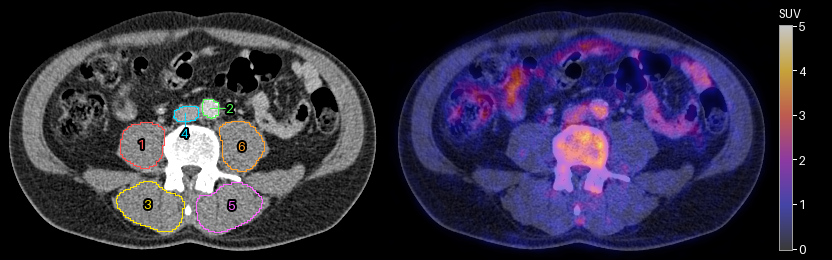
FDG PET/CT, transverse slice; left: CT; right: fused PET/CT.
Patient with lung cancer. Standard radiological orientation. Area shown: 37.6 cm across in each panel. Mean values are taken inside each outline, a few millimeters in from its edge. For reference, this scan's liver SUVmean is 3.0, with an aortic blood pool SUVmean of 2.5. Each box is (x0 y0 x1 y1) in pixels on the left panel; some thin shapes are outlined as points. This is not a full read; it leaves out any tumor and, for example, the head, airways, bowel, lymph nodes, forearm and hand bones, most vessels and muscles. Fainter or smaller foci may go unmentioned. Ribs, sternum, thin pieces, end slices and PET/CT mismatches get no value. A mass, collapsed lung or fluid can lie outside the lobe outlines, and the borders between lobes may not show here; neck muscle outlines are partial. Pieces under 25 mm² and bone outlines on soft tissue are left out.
Abdominal level.
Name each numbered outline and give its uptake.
1: right psoas, SUVmean about 0.8
2: aorta
3: right deep back muscles, SUVmean about 0.8
4: inferior vena cava, SUVmean about 2.1, below the liver
5: left deep back muscles, SUVmean about 0.9
6: left psoas, SUVmean about 0.8
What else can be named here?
Vertebrae (parts of two levels): (163 126 239 192) and (171 178 182 191) and (196 179 204 191); SUVmean about 2.7